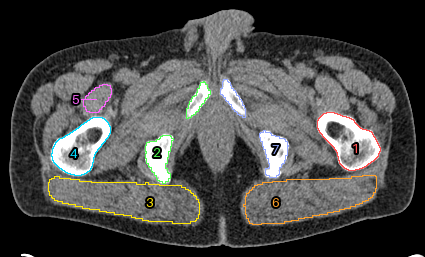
Axial CT, soft-tissue window.
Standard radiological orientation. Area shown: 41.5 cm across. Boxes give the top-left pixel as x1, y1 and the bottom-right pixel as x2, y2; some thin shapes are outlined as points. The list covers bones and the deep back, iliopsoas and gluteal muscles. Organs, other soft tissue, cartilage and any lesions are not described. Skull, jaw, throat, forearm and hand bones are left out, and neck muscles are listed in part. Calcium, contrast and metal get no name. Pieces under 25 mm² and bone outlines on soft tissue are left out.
Pelvic level.
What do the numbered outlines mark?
1: left femur
2: right hip bone
3: right gluteus maximus
4: right femur
5: right iliopsoas
6: left gluteus maximus
7: left hip bone
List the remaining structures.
Left iliopsoas: x1=317 y1=76 x2=347 y2=109